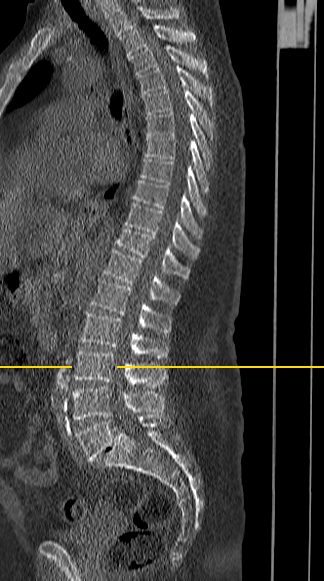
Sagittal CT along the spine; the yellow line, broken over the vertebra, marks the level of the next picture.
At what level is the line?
The line runs through the body of L3.
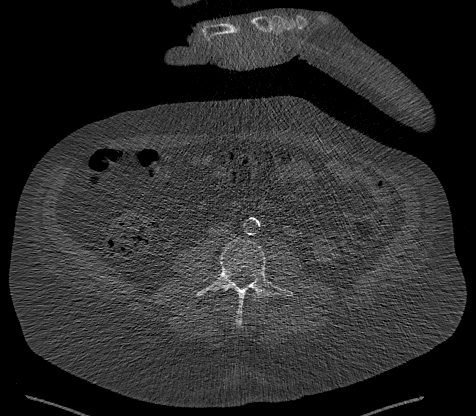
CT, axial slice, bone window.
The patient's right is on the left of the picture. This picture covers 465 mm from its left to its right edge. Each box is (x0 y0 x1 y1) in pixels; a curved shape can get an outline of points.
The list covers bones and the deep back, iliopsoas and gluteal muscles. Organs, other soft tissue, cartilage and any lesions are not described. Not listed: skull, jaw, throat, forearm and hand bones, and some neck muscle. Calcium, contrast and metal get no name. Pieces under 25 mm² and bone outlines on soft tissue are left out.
| Structure | Location |
|---|---|
| L3 | outline 238,238 260,246 265,257 265,278 291,292 290,296 257,297 255,290 249,287 242,299 239,325 235,322 239,297 232,286 224,291 221,288 209,289 197,294 219,278 221,253 228,243 |
| left paraspinal muscles | (248 295 319 343) |
| right paraspinal muscles | (171 297 234 343) |
| left psoas muscle | (269 240 299 282) |
| right psoas muscle | (174 243 216 285) |